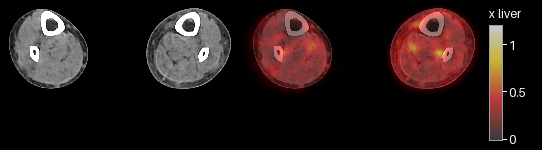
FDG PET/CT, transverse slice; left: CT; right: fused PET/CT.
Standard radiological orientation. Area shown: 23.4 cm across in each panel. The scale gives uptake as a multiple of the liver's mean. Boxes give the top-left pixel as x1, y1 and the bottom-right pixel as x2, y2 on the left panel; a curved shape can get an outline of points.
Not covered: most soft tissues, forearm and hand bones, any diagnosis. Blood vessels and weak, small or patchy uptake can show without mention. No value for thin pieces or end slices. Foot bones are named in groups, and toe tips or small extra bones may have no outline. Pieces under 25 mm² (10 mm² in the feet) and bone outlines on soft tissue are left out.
Lower legs.
On this slice:
Left fibula: x1=199 y1=46 x2=209 y2=60
Right fibula: x1=28 y1=44 x2=38 y2=60
Left tibia: x1=176 y1=11 x2=201 y2=36; mean uptake 0.1 times the liver's
Right tibia: x1=39 y1=11 x2=64 y2=36; mean uptake 0.1 times the liver's